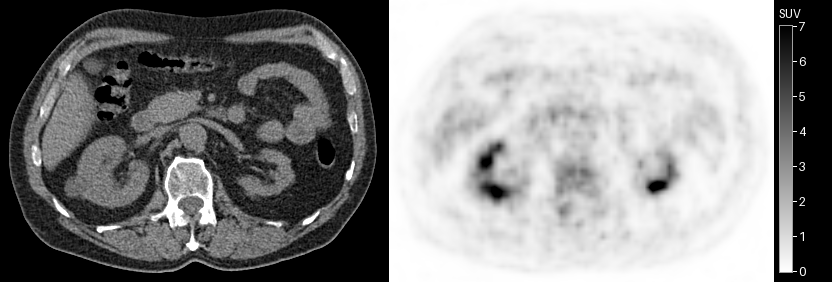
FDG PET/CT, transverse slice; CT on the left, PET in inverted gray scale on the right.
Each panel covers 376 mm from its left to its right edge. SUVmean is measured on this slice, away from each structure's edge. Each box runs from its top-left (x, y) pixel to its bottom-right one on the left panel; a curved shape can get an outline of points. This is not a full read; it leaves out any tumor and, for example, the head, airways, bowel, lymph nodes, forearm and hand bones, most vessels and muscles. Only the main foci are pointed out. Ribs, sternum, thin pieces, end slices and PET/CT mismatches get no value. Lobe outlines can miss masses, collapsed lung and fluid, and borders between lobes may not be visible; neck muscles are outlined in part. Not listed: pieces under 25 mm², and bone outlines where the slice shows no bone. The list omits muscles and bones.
Abdominal level.
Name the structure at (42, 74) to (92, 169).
Liver, SUVmean 1.5.
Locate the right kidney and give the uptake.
At (76, 136) to (149, 206); SUVmean 3.8.
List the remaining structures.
Left kidney: (239, 148) to (293, 195); SUVmean 3.4
Pancreas: (148, 91) to (195, 121); SUVmean 1.9
Aorta: (179, 122) to (206, 149); SUVmean 1.5
Gallbladder: (85, 61) to (99, 70)
Inferior vena cava: (151, 127) to (166, 137)
On PET there is increased uptake at (257, 164) to (283, 193), in or next to the left kidney (peak above SUV 7, the top of the scale). On PET there is increased uptake at (89, 143) to (113, 172) and (90, 180) to (121, 201), in or next to the right kidney (brightest of these: peak above SUV 7, the top of the scale).